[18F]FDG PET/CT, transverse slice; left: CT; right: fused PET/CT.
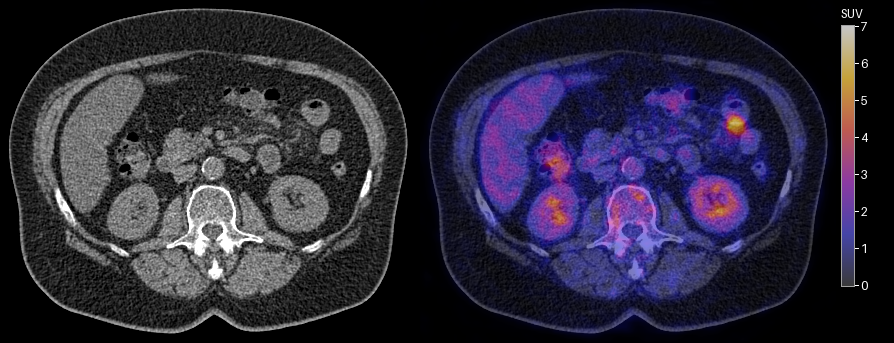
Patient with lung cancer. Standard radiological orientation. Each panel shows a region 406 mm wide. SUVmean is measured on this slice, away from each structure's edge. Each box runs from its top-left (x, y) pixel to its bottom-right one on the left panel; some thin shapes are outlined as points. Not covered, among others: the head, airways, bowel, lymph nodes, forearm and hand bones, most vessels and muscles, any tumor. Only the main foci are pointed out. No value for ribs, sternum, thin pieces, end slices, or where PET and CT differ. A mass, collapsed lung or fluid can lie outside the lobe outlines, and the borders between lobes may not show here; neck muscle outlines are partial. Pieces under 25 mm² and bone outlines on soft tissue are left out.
Abdominal level.
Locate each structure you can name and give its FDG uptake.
Outlined structures:
- Left kidney: (269, 175) to (328, 230); SUVmean 2.9
- Right kidney: (108, 183) to (157, 239); SUVmean 2.6
- Liver: (60, 75) to (144, 211) and (148, 74) to (176, 82); SUVmean 2.0
- Pancreas: (165, 129) to (210, 161); SUVmean 1.4
- Aorta: (202, 155) to (224, 179); SUVmean 2.1
- Inferior vena cava: (174, 165) to (196, 182); SUVmean 1.5
- Left deep back muscles: (225, 243) to (291, 294); SUVmean 0.8
- Right deep back muscles: (138, 249) to (207, 294); SUVmean 0.9
- Left psoas: (240, 194) to (264, 230); SUVmean 1.1
- Right psoas: (162, 198) to (181, 234); SUVmean 1.0
- Vertebrae (parts of two levels): (168, 185) to (262, 250) and (198, 242) to (205, 253) and (220, 242) to (227, 250) and (209, 262) to (221, 278); SUVmean 2.5
- Right ribs: (56, 188) to (71, 220) and (111, 243) to (124, 254)
- Left ribs: (363, 176) to (369, 194) and (308, 238) to (320, 250)
On PET there is increased uptake at (288, 204) to (308, 216), in or next to the left kidney (peak SUV 5.2 in this picture). On PET there is increased uptake at (128, 199) to (138, 207) and (134, 211) to (144, 223), in or next to the right kidney (highest among them: peak SUV 4.9 in this picture).
There is increased uptake outside the named organs at (307, 116) to (323, 133) (peak SUV 6.1 in this picture).